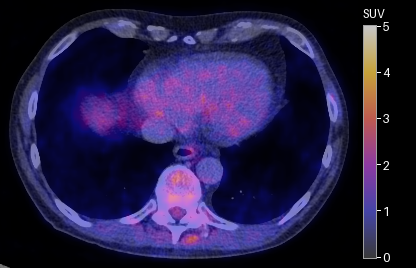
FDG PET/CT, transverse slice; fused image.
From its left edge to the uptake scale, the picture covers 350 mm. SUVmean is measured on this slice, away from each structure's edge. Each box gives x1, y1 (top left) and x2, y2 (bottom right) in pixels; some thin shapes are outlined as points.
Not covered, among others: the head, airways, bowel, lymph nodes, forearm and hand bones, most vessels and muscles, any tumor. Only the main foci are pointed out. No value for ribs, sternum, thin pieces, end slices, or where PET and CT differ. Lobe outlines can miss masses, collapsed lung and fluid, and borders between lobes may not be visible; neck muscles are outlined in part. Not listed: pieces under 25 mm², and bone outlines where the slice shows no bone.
Chest.
Anatomy and uptake:
- Liver: x1=91 y1=104 x2=107 y2=122
- Left lower lobe: x1=213 y1=95 x2=329 y2=223; SUVmean about 0.3
- Right lower lobe: x1=36 y1=86 x2=173 y2=217; SUVmean about 0.4
- Right middle lobe: x1=37 y1=29 x2=144 y2=103; SUVmean about 0.3
- Left upper lobe: x1=282 y1=39 x2=324 y2=98; SUVmean about 0.3
- Myocardium: x1=202 y1=69 x2=275 y2=142; SUVmean about 1.6
- Right atrium: x1=136 y1=78 x2=190 y2=126; SUVmean about 1.6
- Left ventricle: x1=219 y1=79 x2=267 y2=128; SUVmean about 1.4
- Right ventricle: x1=163 y1=53 x2=262 y2=111; SUVmean about 1.4
- Aorta: x1=196 y1=156 x2=222 y2=183; SUVmean about 1.1
- Inferior vena cava: x1=142 y1=118 x2=173 y2=143; SUVmean about 1.1
- Left deep back muscles: x1=182 y1=230 x2=247 y2=249; SUVmean about 1.5
- Right deep back muscles: x1=116 y1=226 x2=170 y2=246; SUVmean about 1.3
- Sternum: x1=184 y1=36 x2=194 y2=43
- Vertebrae (parts of two levels): x1=153 y1=166 x2=207 y2=237 and x1=170 y1=227 x2=184 y2=242; SUVmean about 2.0
- Right ribs: x1=50 y1=33 x2=75 y2=58 and x1=30 y1=92 x2=36 y2=117 and x1=31 y1=143 x2=38 y2=166 and x1=54 y1=199 x2=89 y2=225 and outline 151,200 155,202 155,208 151,212 136,222 120,222 125,216 141,210
- Left ribs: x1=288 y1=29 x2=312 y2=57 and x1=327 y1=93 x2=336 y2=120 and x1=324 y1=144 x2=330 y2=166 and x1=279 y1=192 x2=309 y2=223 and outline 202,203 214,215 236,224 238,228 227,229 209,223 199,210